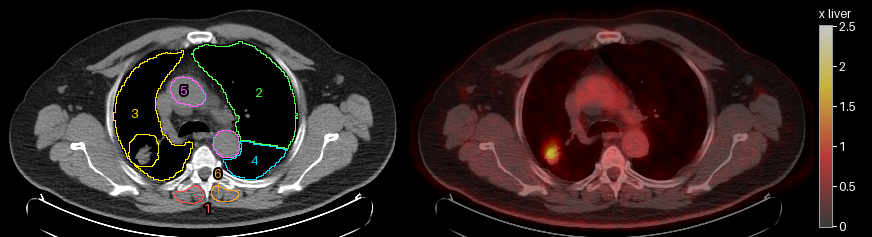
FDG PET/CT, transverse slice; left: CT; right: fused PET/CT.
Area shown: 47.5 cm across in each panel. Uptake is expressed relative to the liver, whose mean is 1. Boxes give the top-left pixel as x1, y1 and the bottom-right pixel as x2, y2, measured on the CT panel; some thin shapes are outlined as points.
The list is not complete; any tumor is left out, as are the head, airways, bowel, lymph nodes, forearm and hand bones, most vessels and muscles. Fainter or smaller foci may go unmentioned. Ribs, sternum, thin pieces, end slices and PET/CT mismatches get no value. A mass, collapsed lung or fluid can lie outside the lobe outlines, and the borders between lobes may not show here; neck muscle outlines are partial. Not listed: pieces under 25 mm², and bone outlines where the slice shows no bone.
Chest.
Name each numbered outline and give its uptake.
1: right deep back muscles, mean uptake 0.3 times the liver's
2: left upper lobe, mean uptake 0.2 times the liver's
3: right upper lobe, mean uptake 0.2 times the liver's
4: left lower lobe, mean uptake 0.2 times the liver's
5: aorta, mean uptake 0.7 times the liver's
6: left deep back muscles, mean uptake 0.3 times the liver's
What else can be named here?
Left scapula: outline 328,133 335,133 338,136 326,143 321,158 303,175 300,181 301,187 279,191 280,186 294,183 319,157 324,137
Right scapula: outline 78,142 84,144 91,164 98,171 116,184 133,185 137,192 127,189 111,194 112,184 90,166 84,151 71,148 72,143
Sternum: x1=188 y1=31 x2=212 y2=42
Vertebrae (parts of two levels): x1=192 y1=146 x2=215 y2=169 and x1=208 y1=167 x2=233 y2=188 and x1=178 y1=169 x2=200 y2=190 and x1=201 y1=182 x2=212 y2=196
Right ribs: outline 119,78 112,103 111,138 107,125 108,98 and x1=167 y1=164 x2=191 y2=189 and x1=124 y1=165 x2=145 y2=184
Left ribs: x1=278 y1=59 x2=298 y2=92 and x1=291 y1=125 x2=304 y2=158 and outline 218,162 226,173 235,178 246,181 272,180 264,186 240,186 218,173 216,170
There is a focus of increased uptake in the chest, right of the midline (peak uptake 1.8 times the liver's mean), at x1=137 y1=146 x2=146 y2=158.